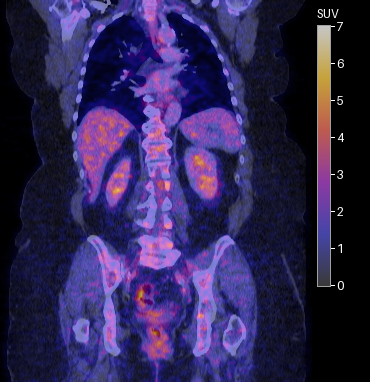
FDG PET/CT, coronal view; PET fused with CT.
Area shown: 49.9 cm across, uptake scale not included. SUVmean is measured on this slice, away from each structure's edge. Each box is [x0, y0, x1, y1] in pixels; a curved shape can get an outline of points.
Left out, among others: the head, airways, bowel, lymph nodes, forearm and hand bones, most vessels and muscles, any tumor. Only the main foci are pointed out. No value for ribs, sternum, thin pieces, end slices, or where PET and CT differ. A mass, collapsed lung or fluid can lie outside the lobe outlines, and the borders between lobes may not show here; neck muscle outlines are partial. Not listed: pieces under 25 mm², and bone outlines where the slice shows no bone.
The plane lies in the back part of the trunk.
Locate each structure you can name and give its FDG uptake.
Left kidney, [183, 148, 217, 197], SUVmean about 3.0. Right kidney [105, 157, 129, 205]: SUVmean about 3.3. Liver, [77, 109, 133, 201], SUVmean about 3.0. The left lower lobe is at [180, 79, 231, 119], SUVmean about 0.9. Right lower lobe, [77, 69, 144, 130], SUVmean about 0.9. Right middle lobe at [86, 71, 103, 74]. The left upper lobe is at [168, 13, 225, 83], SUVmean about 0.7. Right upper lobe [86, 15, 142, 70]: SUVmean about 0.7. Spleen, [179, 109, 239, 153], SUVmean about 2.2. Left atrium: [151, 73, 168, 89]. Aorta, [164, 101, 181, 126] and [158, 28, 174, 44], SUVmean about 2.1. Pulmonary artery, [162, 49, 178, 63], SUVmean about 2.0. Right gluteus maximus at [74, 360, 87, 381] and [62, 294, 65, 300]. The left gluteus medius is at [219, 245, 252, 314], SUVmean about 1.4. Right gluteus medius, [65, 242, 97, 317], SUVmean about 1.3. The left gluteus minimus is at outline 214,277 218,295 225,305 225,312 221,312 218,306 218,301 214,297. Left psoas, [171, 170, 187, 235], SUVmean about 1.7. The left iliacus is at [192, 247, 212, 269], SUVmean about 2.0. Right psoas at [139, 167, 144, 186]. Right iliacus: [110, 247, 114, 254]. Left ilium, acetabulum and ischium, outline 221,236 229,236 234,242 230,242 225,247 215,262 211,279 211,295 215,305 215,314 210,324 209,345 204,353 194,355 192,350 197,340 197,307 199,306 200,296 193,282 193,273 208,267 214,256 216,242, SUVmean about 2.2. Right ilium and ischium outline 91,234 101,240 109,256 118,260 119,269 121,268 120,280 109,294 115,318 114,342 119,348 116,355 112,355 107,351 104,344 103,326 105,316 103,309 106,294 103,285 102,268 96,249 87,239: SUVmean about 2.4. The sacrum is at [139, 255, 175, 269], SUVmean about 2.7. The left clavicle is at [192, 0, 198, 3]. Right clavicle at [91, 0, 104, 10]. Left femur, [222, 315, 245, 355], SUVmean about 1.6. Right femur [73, 318, 87, 342]: SUVmean about 1.3. The left humerus is at [225, 0, 250, 12], SUVmean about 1.2. Right humerus [50, 0, 71, 20]: SUVmean about 1.1. The left scapula is at [228, 7, 237, 14] and [212, 0, 218, 6]. Right scapula, [60, 4, 89, 40], SUVmean about 1.8. Vertebrae (parts of 12 levels), [141, 0, 156, 6] and [144, 7, 154, 16] and [144, 17, 153, 21] and [147, 107, 157, 111] and [144, 112, 163, 126] and [144, 127, 168, 143] and [144, 144, 170, 162] and [147, 163, 168, 177] and [165, 180, 168, 190] and [145, 182, 153, 192] and [136, 195, 156, 212] and [163, 197, 170, 209] and [134, 212, 154, 226] and [164, 215, 170, 227] and [136, 234, 173, 254], SUVmean about 2.8. Right ribs at [112, 13, 121, 20] and [97, 26, 104, 31] and [89, 39, 93, 46] and [83, 54, 88, 61] and [80, 67, 84, 74] and [77, 81, 82, 89] and [76, 94, 81, 102] and [73, 112, 76, 121] and [72, 131, 75, 141] and [73, 152, 76, 160] and [80, 169, 82, 177]. Left ribs: [182, 15, 192, 21] and [200, 26, 208, 31] and [211, 39, 215, 46] and [218, 54, 222, 61] and [222, 69, 227, 76] and [228, 82, 232, 89] and [232, 97, 236, 106] and [236, 114, 241, 124] and [241, 135, 243, 143] and [240, 155, 243, 164] and [235, 174, 238, 181].
On PET there is increased uptake at [195, 155, 202, 164] and [203, 176, 205, 179], in or next to the left kidney (brightest of these: peak SUV 5.4 in this picture). On PET there is increased uptake at [113, 189, 119, 192], in or next to the right kidney (peak SUV 5.6 in this picture).
There is increased uptake outside the named organs at [138, 292, 142, 297] and [153, 331, 156, 334] (highest among them: peak SUV 6.2 in this picture).